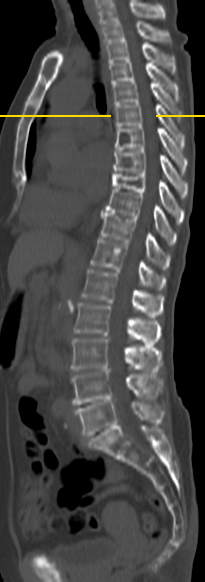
The yellow line on this side view shows where the following axial slice lies.
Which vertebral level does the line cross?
The slice is at T6.
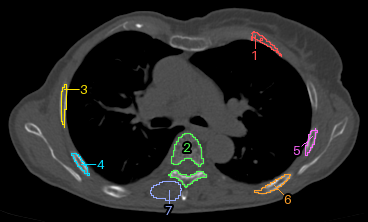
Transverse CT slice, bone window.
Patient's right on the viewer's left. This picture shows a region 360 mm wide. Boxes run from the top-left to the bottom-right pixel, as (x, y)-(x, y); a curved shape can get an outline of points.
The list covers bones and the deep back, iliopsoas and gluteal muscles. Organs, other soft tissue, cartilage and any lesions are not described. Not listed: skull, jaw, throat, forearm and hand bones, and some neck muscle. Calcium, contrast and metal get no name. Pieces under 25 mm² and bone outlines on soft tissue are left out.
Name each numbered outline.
1: left rib 3
2: T6
3: right rib 4
4: right rib 5
5: left rib 5
6: left rib 6
7: right paraspinal muscles
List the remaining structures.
Part of T5: (182, 190)-(187, 200)
Left rib 4: (307, 84)-(317, 109)
Right rib 3: (119, 22)-(127, 29)
Right rib 6: (104, 185)-(129, 197)
Sternum: (169, 35)-(208, 50)
Left scapula: outline (344, 119) (346, 123) (343, 131) (330, 141) (316, 161) (298, 173) (304, 164) (311, 161) (325, 148) (333, 127)
Right scapula: outline (28, 122) (40, 129) (54, 155) (73, 169) (79, 175) (80, 180) (52, 156) (47, 144) (41, 137) (26, 130) (25, 124)
Left paraspinal muscles: (191, 181)-(224, 200)